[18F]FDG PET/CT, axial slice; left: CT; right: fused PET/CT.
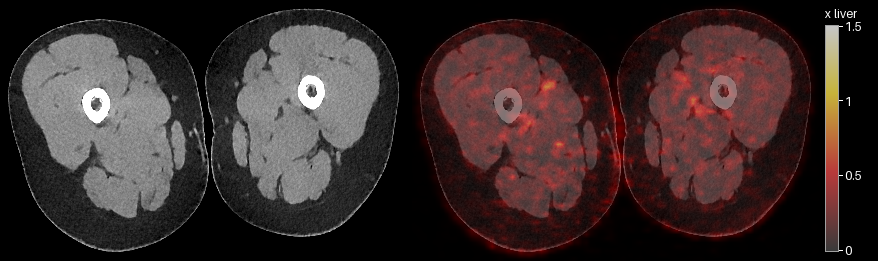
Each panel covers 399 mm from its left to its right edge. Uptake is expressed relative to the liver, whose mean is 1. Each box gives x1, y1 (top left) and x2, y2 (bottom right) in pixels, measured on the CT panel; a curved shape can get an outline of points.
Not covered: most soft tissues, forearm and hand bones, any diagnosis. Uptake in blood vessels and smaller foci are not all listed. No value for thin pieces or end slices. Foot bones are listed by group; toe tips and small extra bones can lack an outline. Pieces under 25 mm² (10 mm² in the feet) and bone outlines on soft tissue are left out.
Thighs.
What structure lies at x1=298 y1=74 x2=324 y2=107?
Left femur, mean uptake 0.2 times the liver's.
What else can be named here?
Right femur: x1=83 y1=87 x2=109 y2=121; mean uptake 0.1 times the liver's